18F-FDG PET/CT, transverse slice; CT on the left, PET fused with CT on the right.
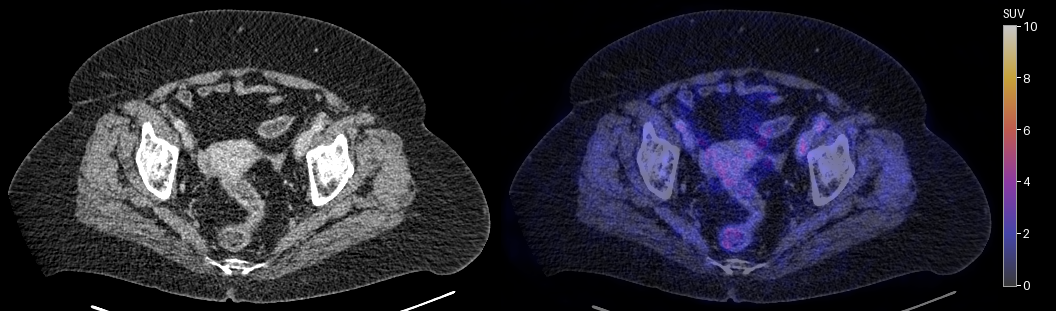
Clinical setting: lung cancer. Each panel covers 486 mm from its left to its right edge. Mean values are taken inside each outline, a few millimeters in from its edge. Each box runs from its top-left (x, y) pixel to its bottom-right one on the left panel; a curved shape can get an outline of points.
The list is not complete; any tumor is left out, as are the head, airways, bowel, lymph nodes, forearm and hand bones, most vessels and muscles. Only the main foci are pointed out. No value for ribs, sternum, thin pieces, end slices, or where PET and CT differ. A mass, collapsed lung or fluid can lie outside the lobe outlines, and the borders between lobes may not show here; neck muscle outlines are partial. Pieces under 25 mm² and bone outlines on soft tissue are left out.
The slice passes through the pelvis.
| Structure | Location | Uptake |
|---|---|---|
| left external iliac or femoral artery | (312, 120) to (323, 132) | - |
| right external iliac or femoral artery | (172, 119) to (183, 130) | - |
| left external iliac or femoral vein | (294, 130) to (313, 158) | SUVmean 2.5 |
| right external iliac or femoral vein | (181, 130) to (193, 150) | - |
| left gluteus maximus | outline (395, 205) (399, 205) (400, 218) (390, 229) (338, 250) (297, 272) (275, 272) (275, 265) (286, 254) (324, 230) (366, 211) | SUVmean 0.7 |
| right gluteus maximus | outline (84, 182) (106, 199) (185, 242) (202, 259) (205, 267) (188, 269) (168, 256) (86, 223) (78, 212) (78, 191) | SUVmean 0.8 |
| left gluteus medius | (335, 145) to (407, 215) | SUVmean 1.4 |
| right gluteus medius | (81, 130) to (123, 196) | SUVmean 1.3 |
| left gluteus minimus | (340, 140) to (374, 198) | SUVmean 1.3 |
| right gluteus minimus | (117, 131) to (143, 190) | SUVmean 1.1 |
| left iliopsoas | (317, 116) to (358, 143) | SUVmean 1.4 |
| right iliopsoas | (135, 105) to (177, 144) | SUVmean 1.4 |
| left ilium and acetabulum | (306, 134) to (353, 206) | SUVmean 1.0 |
| right ilium and acetabulum | (135, 124) to (177, 198) | SUVmean 1.2 |
| sacrum | (206, 257) to (265, 273) | - |